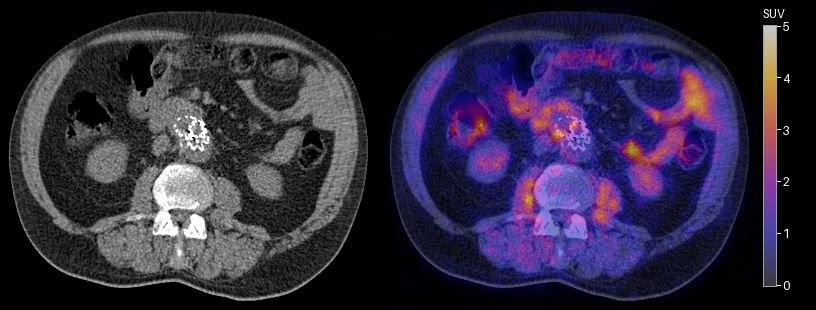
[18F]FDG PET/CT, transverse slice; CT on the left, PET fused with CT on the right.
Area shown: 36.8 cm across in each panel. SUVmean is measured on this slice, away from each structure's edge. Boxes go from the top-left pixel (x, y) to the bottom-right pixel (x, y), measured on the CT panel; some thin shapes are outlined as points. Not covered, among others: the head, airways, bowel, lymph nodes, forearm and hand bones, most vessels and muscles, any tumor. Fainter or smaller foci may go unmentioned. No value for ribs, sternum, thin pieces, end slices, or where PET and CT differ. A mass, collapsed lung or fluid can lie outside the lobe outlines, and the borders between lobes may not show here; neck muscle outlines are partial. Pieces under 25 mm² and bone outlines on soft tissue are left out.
The slice passes through the abdomen.
| Structure | Location | Uptake |
|---|---|---|
| left kidney | (246, 164) to (280, 197) | SUVmean about 2.2 |
| right kidney | (86, 140) to (127, 182) | SUVmean about 1.7 |
| aorta | (174, 114) to (207, 156) | SUVmean about 1.8 |
| inferior vena cava | (152, 135) to (168, 154) | SUVmean about 1.2 |
| left deep back muscles | (188, 231) to (257, 276) | SUVmean about 1.0 |
| right deep back muscles | (101, 224) to (171, 270) | SUVmean about 1.4 |
| left psoas | (215, 178) to (239, 217) | SUVmean about 2.6 |
| right psoas | (134, 169) to (154, 210) | SUVmean about 2.5 |
| vertebrae (parts of two levels) | (152, 165) to (198, 235) and (127, 214) to (145, 219) and (190, 214) to (205, 238) and (163, 222) to (175, 235) and (184, 225) to (197, 236) | SUVmean about 1.6 |
Further areas of uptake in the abdomen or pelvis: (247, 144) to (254, 153); peak SUV 4.7 in this picture.